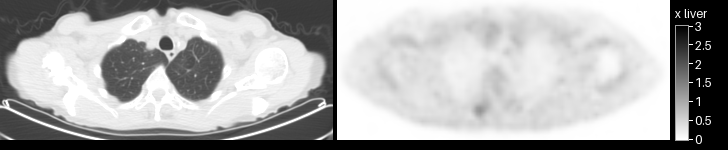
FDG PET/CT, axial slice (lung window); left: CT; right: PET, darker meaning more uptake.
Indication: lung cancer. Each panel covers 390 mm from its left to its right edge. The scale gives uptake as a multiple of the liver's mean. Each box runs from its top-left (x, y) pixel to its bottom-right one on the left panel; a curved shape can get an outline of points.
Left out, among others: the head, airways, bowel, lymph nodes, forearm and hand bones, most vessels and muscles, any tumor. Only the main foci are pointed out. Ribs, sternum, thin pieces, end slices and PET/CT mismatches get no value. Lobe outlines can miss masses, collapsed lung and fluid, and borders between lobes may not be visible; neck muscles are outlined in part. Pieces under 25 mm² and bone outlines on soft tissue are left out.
The slice passes through the chest.
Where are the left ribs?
At (223, 67) to (229, 77) and (172, 91) to (195, 108) and (210, 92) to (219, 100).
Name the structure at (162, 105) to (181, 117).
Left deep back muscles.
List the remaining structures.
Left humerus: (255, 48) to (287, 85); mean uptake 0.2 times the liver's
Right upper lobe: (101, 39) to (168, 102); mean uptake 0.2 times the liver's
Left scapula: (235, 73) to (266, 89) and (253, 98) to (269, 113); mean uptake 0.3 times the liver's
Left upper lobe: (165, 36) to (223, 100); mean uptake 0.2 times the liver's
Left clavicle: (179, 14) to (207, 32)
Right clavicle: (120, 17) to (149, 36)
Right humerus: (43, 52) to (66, 74)
Right ribs: (112, 38) to (124, 45) and (94, 67) to (100, 77) and (100, 90) to (107, 96) and (121, 94) to (144, 108)
Vertebrae (parts of two levels): (146, 68) to (169, 89) and (136, 92) to (154, 108) and (163, 93) to (181, 108) and (153, 100) to (167, 120); mean uptake 0.7 times the liver's
Right scapula: outline (67, 67) (86, 81) (87, 88) (112, 111) (96, 100) (79, 94) (73, 102) (74, 113) (69, 113) (63, 103) (68, 87) (54, 82) (54, 76) (62, 74); mean uptake 0.4 times the liver's
Right deep back muscles: (135, 104) to (153, 117)